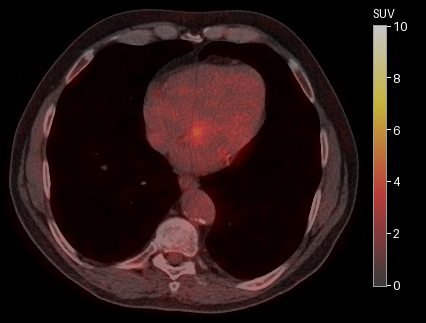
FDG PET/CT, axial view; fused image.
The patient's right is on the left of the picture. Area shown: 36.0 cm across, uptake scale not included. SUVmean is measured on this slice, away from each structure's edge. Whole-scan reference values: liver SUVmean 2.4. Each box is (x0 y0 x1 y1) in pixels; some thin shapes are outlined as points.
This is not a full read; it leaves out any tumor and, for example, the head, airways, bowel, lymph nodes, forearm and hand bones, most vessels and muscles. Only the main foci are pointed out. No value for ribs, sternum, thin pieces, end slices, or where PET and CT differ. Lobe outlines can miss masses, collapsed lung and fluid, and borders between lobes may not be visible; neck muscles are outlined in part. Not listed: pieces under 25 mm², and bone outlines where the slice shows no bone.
Chest.
Left lower lobe, (201 143 320 277), SUVmean 0.4, well below the liver. Right lower lobe, (47 123 178 260), SUVmean 0.4, well below the liver. Right middle lobe, (52 41 191 133), SUVmean 0.3, well below the liver. Left upper lobe, outline 218,41 262,44 280,57 317,115 318,142 295,143 276,148 257,159 236,160 255,142 266,125 270,86 264,72 243,59 218,53 201,57 204,47, SUVmean 0.3, well below the liver. Myocardium, outline 238,64 251,64 265,75 269,89 268,113 262,131 251,147 226,162 221,159 222,155 246,137 258,117 261,107 258,77 251,71 233,74 226,81 214,110 192,131 189,124 216,81, SUVmean 1.7, below the liver. The left atrium is at (172 137 220 171), SUVmean 1.9, below the liver. Right atrium, (141 83 188 153), SUVmean 1.7, below the liver. Left ventricle (192 72 260 156): SUVmean 2.1, similar to the liver. Right ventricle (166 61 232 123): SUVmean 1.5, below the liver. Aorta (181 189 215 224): SUVmean 1.8, below the liver. The left deep back muscles are at (179 277 229 300), SUVmean 1.1. Right deep back muscles, (107 269 168 293), SUVmean 0.9. The vertebrae (parts of three levels) are at (155 218 197 256) and (155 255 165 262) and (153 260 194 279) and (198 277 206 284) and (170 281 178 290), SUVmean 1.5. Right ribs: (65 54 88 82) and (44 106 54 136) and (44 161 49 197) and outline 50,223 57,226 61,236 74,249 75,256 84,265 76,262 59,245 53,236 and outline 152,242 155,251 140,266 118,267 124,261 143,253. The left ribs are at (293 70 314 102) and (319 131 326 167) and (306 191 320 234) and outline 279,266 283,266 283,270 265,287 236,287 246,281 263,277.